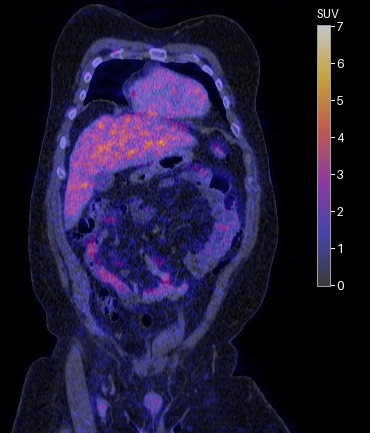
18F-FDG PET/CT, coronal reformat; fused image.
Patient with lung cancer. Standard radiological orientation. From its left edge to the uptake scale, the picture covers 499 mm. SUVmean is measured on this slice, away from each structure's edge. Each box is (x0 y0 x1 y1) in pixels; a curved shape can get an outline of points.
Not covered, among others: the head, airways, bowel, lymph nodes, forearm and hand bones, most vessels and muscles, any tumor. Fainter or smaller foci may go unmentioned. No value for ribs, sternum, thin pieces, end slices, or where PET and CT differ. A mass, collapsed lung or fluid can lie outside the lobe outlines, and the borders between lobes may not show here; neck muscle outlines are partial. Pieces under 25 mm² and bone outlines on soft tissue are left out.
The plane lies in the front part of the trunk.
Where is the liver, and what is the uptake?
At (63 116 196 228); SUVmean about 2.8.
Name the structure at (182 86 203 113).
Left ventricle, SUVmean about 2.1.
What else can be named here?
Right upper lobe: (97 60 142 68)
Right ventricle: (132 69 182 119); SUVmean about 2.1
Sternum: (149 49 165 61)
Left upper lobe: outline 167,64 176,64 177,66 192,64 207,75 217,90 224,117 211,100 209,92 203,83 187,74 183,74 179,70 169,68 166,66; SUVmean about 0.3
Right middle lobe: (84 66 138 104); SUVmean about 0.4
Right ribs: (110 51 121 57) and (93 58 101 66) and (84 73 91 81) and (80 90 85 100) and (69 111 75 119) and (61 137 64 147) and (57 167 60 177)
Left ribs: (193 56 197 61) and (202 66 211 74) and (214 81 221 91) and (222 97 228 108) and (230 124 238 136)
Stomach: (131 148 192 183); SUVmean about 0.8
Gallbladder: (94 171 114 190); SUVmean about 1.5
Myocardium: (171 79 209 119); SUVmean about 1.9